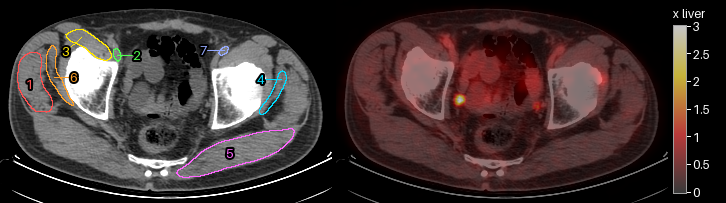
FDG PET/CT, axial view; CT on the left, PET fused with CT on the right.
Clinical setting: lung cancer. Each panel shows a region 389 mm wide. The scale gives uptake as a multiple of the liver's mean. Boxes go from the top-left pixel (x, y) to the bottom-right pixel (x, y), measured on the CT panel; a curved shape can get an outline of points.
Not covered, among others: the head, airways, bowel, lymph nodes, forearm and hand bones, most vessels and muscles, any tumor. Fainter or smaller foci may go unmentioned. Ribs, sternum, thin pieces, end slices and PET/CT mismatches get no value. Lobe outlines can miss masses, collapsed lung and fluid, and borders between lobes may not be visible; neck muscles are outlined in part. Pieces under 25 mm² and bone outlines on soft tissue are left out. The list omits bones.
Pelvis.
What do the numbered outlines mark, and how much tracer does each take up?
1: right gluteus medius, mean uptake 0.4 times the liver's
2: right external iliac or femoral vein
3: right iliopsoas, mean uptake 0.4 times the liver's
4: left gluteus minimus
5: left gluteus maximus, mean uptake 0.2 times the liver's
6: right gluteus minimus, mean uptake 0.4 times the liver's
7: left external iliac or femoral artery
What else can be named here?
Right external iliac or femoral artery: (107, 39) to (116, 48)
Left external iliac or femoral vein: (210, 54) to (219, 67)
Right gluteus maximus: (34, 112) to (132, 176); mean uptake 0.3 times the liver's
Left gluteus medius: (266, 81) to (304, 129); mean uptake 0.3 times the liver's
Left iliopsoas: (221, 41) to (265, 65); mean uptake 0.4 times the liver's
There is also increased uptake at (120, 95) to (127, 103) (peak above 3 times the liver's mean, the top of the scale), outside the named organs.